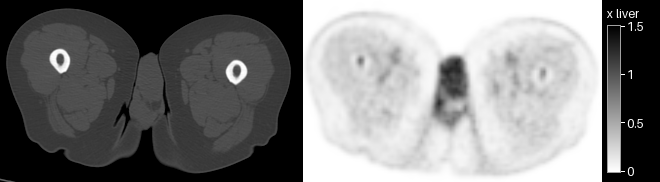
PET/CT with FDG, axial slice (bone window); CT on the left, PET in inverted gray scale on the right.
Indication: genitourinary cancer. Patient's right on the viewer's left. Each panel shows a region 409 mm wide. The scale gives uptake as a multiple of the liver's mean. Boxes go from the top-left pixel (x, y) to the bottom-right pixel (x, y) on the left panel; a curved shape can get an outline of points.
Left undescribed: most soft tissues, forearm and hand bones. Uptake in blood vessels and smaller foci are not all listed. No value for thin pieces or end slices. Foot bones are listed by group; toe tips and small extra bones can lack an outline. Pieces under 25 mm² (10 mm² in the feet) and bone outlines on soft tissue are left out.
The slice passes through the thighs.
Structures:
- Left femur: (225, 59) to (247, 85); mean uptake 0.3 times the liver's
- Right femur: (49, 48) to (70, 73); mean uptake 0.3 times the liver's